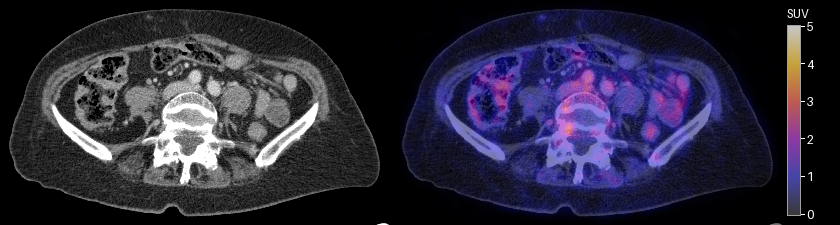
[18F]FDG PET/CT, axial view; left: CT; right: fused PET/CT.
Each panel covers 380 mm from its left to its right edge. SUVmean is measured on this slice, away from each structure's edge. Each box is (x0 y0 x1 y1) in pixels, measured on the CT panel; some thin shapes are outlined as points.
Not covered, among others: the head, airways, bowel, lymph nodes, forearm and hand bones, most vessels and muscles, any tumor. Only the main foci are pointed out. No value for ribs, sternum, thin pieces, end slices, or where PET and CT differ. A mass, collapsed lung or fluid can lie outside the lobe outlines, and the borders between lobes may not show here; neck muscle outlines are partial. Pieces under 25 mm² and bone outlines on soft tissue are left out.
Lower abdomen, at the iliac crests.
| Structure | Location | Uptake |
|---|---|---|
| left common iliac artery | (207 81 220 95) | - |
| right common iliac artery | (188 70 201 83) | - |
| left common iliac vein | (185 85 200 90) | - |
| right common iliac vein | (162 82 184 98) | - |
| left deep back muscles | (193 162 252 187) | SUVmean 1.0 |
| right deep back muscles | (117 154 178 186) | SUVmean 0.8 |
| left psoas | (222 85 249 113) | SUVmean 1.1 |
| right psoas | (127 87 156 118) | SUVmean 0.9 |
| left ilium | outline 314,104 317,104 317,112 309,127 297,140 287,144 272,163 259,166 256,163 259,153 | SUVmean 1.0 |
| right ilium | outline 53,105 65,121 103,145 109,151 109,160 88,152 65,133 54,116 | SUVmean 0.8 |
| vertebrae (parts of two levels) | (164 91 215 120) and outline 165,119 188,127 209,125 210,133 216,139 230,141 233,146 222,146 210,166 196,158 191,161 189,177 181,183 184,162 179,156 170,152 173,160 157,164 156,145 142,143 167,130 and (170 153 178 160) | SUVmean 1.6 |